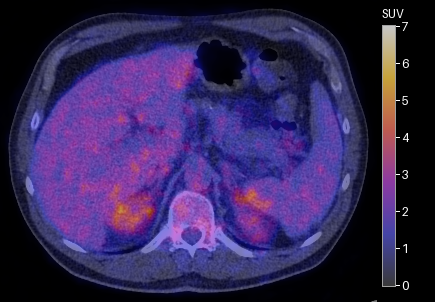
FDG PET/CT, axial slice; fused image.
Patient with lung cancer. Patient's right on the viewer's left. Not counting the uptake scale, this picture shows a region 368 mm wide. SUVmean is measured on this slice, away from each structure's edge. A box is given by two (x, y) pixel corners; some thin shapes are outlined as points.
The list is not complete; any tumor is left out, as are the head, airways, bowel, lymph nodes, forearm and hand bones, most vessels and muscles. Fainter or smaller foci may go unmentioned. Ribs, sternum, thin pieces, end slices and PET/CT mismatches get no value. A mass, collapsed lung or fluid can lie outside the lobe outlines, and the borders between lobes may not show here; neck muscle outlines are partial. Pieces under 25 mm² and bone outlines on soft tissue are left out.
The slice passes through the abdomen.
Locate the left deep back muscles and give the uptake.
At (198, 249)-(272, 277); SUVmean about 0.8.
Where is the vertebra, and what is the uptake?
At (168, 192)-(217, 255); SUVmean about 2.6.
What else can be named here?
Inferior vena cava: (158, 152)-(175, 168)
Right deep back muscles: (108, 249)-(187, 275); SUVmean about 0.8
Liver: (31, 42)-(197, 246); SUVmean about 2.3
Right adrenal gland: (147, 167)-(169, 186)
Left kidney: (241, 213)-(260, 232)
Spleen: (244, 81)-(341, 237); SUVmean about 1.9 away from the focus
Right ribs: (31, 112)-(38, 128) and (25, 176)-(32, 192) and (141, 227)-(167, 252) and (62, 239)-(84, 251)
Right kidney: (111, 198)-(147, 229); SUVmean about 3.7
Pancreas: (190, 98)-(284, 165); SUVmean about 1.5
Aorta: (184, 162)-(210, 189); SUVmean about 2.1
Left ribs: (332, 82)-(340, 91) and (344, 118)-(347, 132) and (342, 173)-(349, 188) and (215, 228)-(254, 257) and (302, 232)-(321, 246)
Left adrenal gland: (219, 161)-(240, 189)
Portal and splenic vein: (128, 133)-(149, 141)
Stomach: (191, 38)-(249, 91); SUVmean about 0.3
On PET there is increased uptake at (115, 204)-(127, 222), (129, 217)-(138, 221) and (146, 208)-(152, 215), in or next to the right kidney (brightest of these: peak SUV 5.1 in this picture).
A focus of increased uptake lies over the spleen, at (242, 192)-(255, 200); peak SUV 4.7 in this picture.